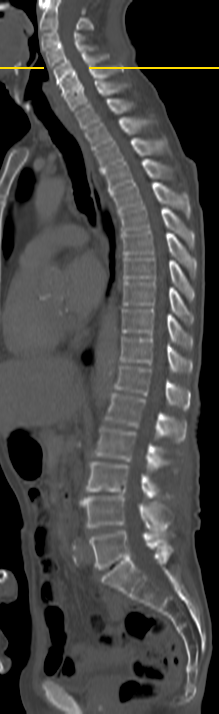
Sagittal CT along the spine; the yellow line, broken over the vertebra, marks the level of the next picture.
Level: C5.
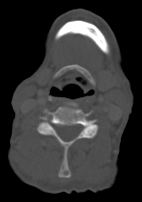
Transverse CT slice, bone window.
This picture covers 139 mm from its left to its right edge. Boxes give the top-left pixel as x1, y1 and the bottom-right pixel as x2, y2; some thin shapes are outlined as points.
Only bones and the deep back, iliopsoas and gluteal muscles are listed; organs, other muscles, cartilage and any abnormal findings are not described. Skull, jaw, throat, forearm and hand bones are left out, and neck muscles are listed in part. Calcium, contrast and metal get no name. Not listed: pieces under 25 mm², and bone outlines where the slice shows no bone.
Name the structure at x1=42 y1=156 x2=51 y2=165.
Right deep back muscles (part).
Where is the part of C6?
Outline 42,122 48,123 64,142 74,140 66,150 69,176 58,175 64,161 65,148 55,135 38,129.
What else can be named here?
C5 vertebra: x1=39 y1=108 x2=97 y2=138